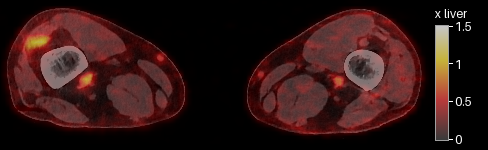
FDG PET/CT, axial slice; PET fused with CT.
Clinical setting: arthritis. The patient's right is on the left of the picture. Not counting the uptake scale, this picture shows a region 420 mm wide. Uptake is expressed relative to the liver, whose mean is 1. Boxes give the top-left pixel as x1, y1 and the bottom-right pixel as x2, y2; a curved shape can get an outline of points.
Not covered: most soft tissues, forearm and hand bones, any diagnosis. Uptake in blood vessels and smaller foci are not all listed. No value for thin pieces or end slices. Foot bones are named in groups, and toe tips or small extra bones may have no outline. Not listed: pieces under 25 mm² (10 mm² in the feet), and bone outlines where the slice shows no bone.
Thigh level.
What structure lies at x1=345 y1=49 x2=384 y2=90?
Left femur, about 0.1 x liver.
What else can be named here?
Right femur: x1=41 y1=44 x2=87 y2=86; about 0.1 x liver